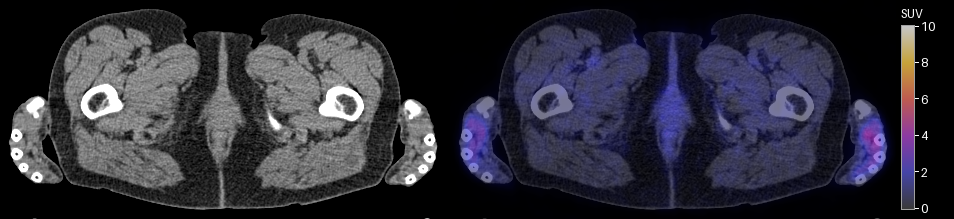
18F-FDG PET/CT, axial view; left: CT; right: fused PET/CT.
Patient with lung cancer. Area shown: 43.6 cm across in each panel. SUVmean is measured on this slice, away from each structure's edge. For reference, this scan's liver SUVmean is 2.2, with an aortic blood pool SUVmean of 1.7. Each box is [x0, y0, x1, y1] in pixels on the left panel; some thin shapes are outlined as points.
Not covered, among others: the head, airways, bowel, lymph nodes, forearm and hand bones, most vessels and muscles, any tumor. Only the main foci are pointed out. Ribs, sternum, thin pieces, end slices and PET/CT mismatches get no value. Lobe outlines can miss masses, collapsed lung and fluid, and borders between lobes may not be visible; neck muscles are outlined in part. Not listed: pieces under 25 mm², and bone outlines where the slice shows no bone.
Level of the upper thighs, below the pelvic bones.
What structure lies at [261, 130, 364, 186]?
Left gluteus maximus, SUVmean about 0.6.
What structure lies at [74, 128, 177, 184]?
Right gluteus maximus, SUVmean about 0.5.
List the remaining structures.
Left femur: [319, 85, 363, 120]; SUVmean about 0.7
Right femur: [81, 84, 122, 118]; SUVmean about 0.6
Left ischium: [269, 114, 279, 129]